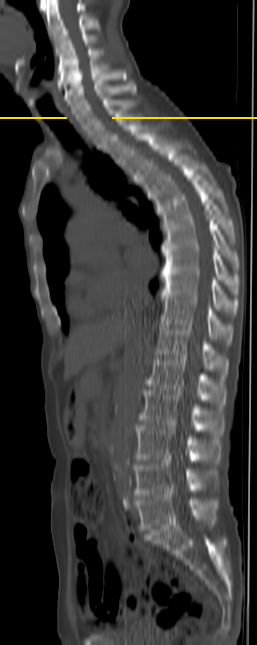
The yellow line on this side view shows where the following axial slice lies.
The line crosses the T1 vertebral body.
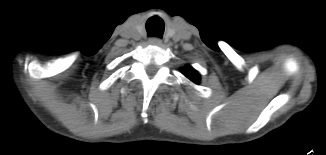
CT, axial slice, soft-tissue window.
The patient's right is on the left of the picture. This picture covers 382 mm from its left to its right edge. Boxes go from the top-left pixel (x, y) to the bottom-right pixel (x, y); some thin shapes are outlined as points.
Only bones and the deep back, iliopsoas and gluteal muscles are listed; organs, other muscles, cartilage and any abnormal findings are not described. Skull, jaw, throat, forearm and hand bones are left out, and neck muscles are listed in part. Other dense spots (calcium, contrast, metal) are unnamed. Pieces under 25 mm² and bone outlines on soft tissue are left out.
| Structure | Location |
|---|---|
| T1 vertebra | (138, 46) to (166, 63) |
| part of T2 | outline (134, 65) (141, 66) (148, 80) (154, 79) (158, 71) (165, 68) (178, 83) (159, 83) (143, 110) (143, 81) (137, 77) (129, 81) (122, 79) |
| left 1st rib | (192, 63) to (205, 73) |
| left 2nd rib | outline (174, 71) (180, 73) (194, 84) (208, 88) (210, 94) (207, 96) (198, 94) (187, 84) (180, 82) |
| right 1st rib | (107, 50) to (135, 68) |
| right 2nd rib | outline (128, 66) (129, 67) (108, 87) (100, 87) (100, 85) (117, 70) |
| left clavicle | outline (221, 43) (226, 44) (243, 61) (240, 68) (228, 57) (222, 49) |
| right clavicle | (29, 57) to (73, 76) |
| left humerus | (284, 61) to (296, 75) |
| left scapula | outline (282, 94) (289, 95) (286, 102) (261, 126) (254, 130) (250, 129) (269, 103) and (248, 67) to (275, 83) and (208, 108) to (219, 123) |
| left deep back muscles | (151, 86) to (175, 119) |
| right deep back muscles | (121, 81) to (142, 113) |